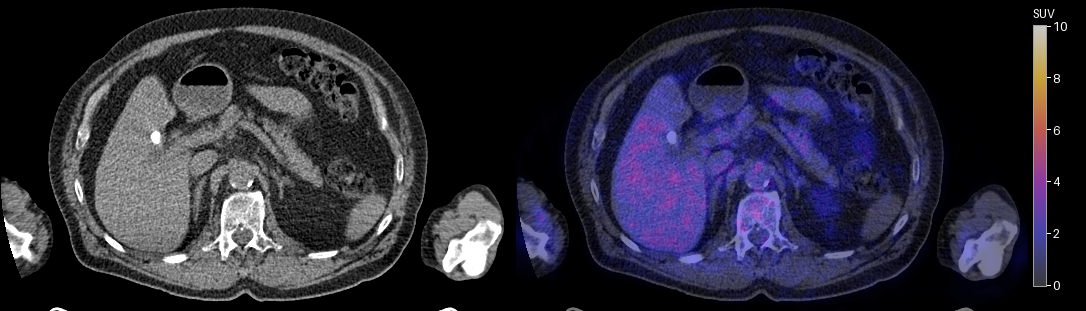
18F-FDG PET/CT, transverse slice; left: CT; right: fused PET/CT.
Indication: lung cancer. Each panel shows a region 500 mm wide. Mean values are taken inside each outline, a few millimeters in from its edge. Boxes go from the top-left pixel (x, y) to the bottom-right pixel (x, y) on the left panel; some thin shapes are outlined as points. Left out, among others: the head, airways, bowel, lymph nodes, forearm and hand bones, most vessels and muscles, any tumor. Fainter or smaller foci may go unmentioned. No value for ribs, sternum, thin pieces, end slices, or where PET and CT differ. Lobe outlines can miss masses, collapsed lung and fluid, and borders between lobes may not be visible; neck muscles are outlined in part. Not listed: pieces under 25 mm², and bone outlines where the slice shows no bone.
Abdominal level.
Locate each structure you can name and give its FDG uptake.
Outlined structures:
- Left adrenal gland: (271, 170) to (291, 195)
- Right adrenal gland: (194, 179) to (203, 215)
- Liver: (94, 75) to (190, 252); SUVmean 2.4
- Pancreas: outline (261, 116) (290, 133) (297, 148) (319, 169) (322, 183) (317, 186) (288, 168) (283, 153) (258, 120) and (220, 104) to (254, 131); SUVmean 1.7, below the liver
- Spleen: (345, 195) to (385, 240)
- Stomach: (172, 64) to (231, 115); SUVmean 0.7, well below the liver
- Aorta: (228, 161) to (256, 189); SUVmean 2.3, similar to the liver
- Inferior vena cava: (189, 150) to (216, 175); SUVmean 2.1, similar to the liver
- Portal and splenic vein: (161, 129) to (222, 155) and outline (240, 121) (253, 122) (257, 125) (276, 147) (282, 156) (283, 164) (278, 163) (256, 135) (241, 128); SUVmean 1.5, below the liver
- Left deep back muscles: (251, 250) to (320, 285); SUVmean 1.0
- Right deep back muscles: (164, 255) to (237, 286); SUVmean 1.0
- Left humerus: (443, 221) to (500, 270); SUVmean 1.0
- Right humerus: (6, 224) to (31, 259); SUVmean 1.3
- Vertebra: (215, 193) to (279, 260) and (203, 244) to (213, 249); SUVmean 2.3
- Right ribs: (77, 129) to (88, 148) and (75, 181) to (82, 203) and (106, 236) to (123, 251) and (164, 255) to (187, 261)
- Left ribs: (397, 158) to (402, 181) and (377, 215) to (390, 234) and (309, 252) to (336, 257)